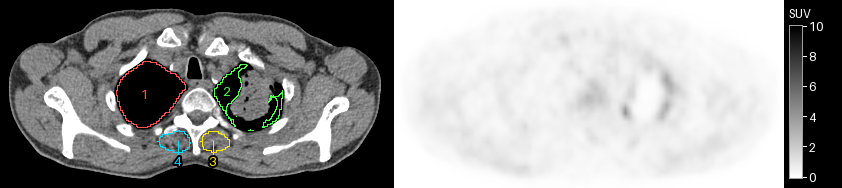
FDG PET/CT, axial view; left: CT; right: PET, darker meaning more uptake.
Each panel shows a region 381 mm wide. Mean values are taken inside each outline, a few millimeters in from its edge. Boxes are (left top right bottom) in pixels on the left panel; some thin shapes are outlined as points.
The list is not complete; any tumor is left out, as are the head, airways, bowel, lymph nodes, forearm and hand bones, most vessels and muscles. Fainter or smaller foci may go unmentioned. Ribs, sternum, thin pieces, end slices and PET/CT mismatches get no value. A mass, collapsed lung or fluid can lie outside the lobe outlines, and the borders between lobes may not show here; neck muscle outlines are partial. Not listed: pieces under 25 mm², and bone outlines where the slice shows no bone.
The slice passes through the chest.
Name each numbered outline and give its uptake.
1: upper lobe of the right lung, mean SUV 0.5
2: upper lobe of the left lung
3: left paraspinal muscles, mean SUV 0.5
4: right paraspinal muscles, mean SUV 0.5
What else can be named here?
Left clavicle: (205 37 229 55); mean SUV 1.0
Right clavicle: (155 28 181 46); mean SUV 1.3
Left scapula: outline 338,96 348,101 348,107 330,122 330,155 326,160 320,160 319,146 312,140 265,153 266,149 289,144 307,134 326,104; mean SUV 0.9
Right scapula: outline 56,86 64,90 86,126 126,148 112,146 95,135 80,133 73,139 72,156 66,156 62,151 63,117 44,99 46,92; mean SUV 0.9
Vertebrae (parts of two levels): (182 88 215 110) and (176 114 189 121) and (205 117 215 123) and outline 176,121 190,122 196,127 216,122 216,124 199,134 196,141 199,152 194,153 193,139 190,133 185,127 176,124 and (165 125 176 133); mean SUV 2.0
Right ribs: (120 51 145 75) and (106 91 115 110) and (117 125 132 135) and (153 127 161 133)
Left ribs: (239 49 262 68) and (282 81 292 100) and (214 108 229 127) and (270 119 286 132) and (233 130 240 137)
A focus of increased uptake lies in the chest, left of the midline, next to the upper lobe of the left lung, at (229 106 234 116); SUV up to 4.1 here. Focal uptake in the chest, left of the midline, next to the upper lobe of the left lung and a left rib, at (269 74 278 92): SUV up to 3.5 here. A focus of increased uptake lies in the left lung field, in or next to the upper lobe of the left lung, at (267 102 274 117); SUV up to 3.1 here.